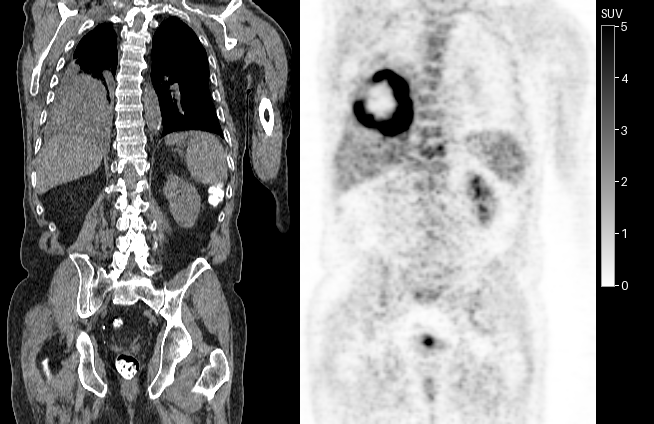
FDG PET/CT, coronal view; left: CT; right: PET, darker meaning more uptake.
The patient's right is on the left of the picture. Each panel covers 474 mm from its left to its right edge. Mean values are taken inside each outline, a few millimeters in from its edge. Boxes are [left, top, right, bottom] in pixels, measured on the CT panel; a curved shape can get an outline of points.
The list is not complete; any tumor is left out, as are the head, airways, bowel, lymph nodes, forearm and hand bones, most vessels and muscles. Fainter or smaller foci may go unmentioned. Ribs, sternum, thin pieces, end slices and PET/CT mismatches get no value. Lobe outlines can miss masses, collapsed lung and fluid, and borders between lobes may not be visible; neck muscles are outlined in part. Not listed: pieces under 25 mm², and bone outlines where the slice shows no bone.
The plane lies in the back part of the trunk.
[{"structure": "left kidney", "location": "[162, 174, 199, 226]", "uptake": "SUVmean 2.1"}, {"structure": "liver", "location": "[36, 133, 102, 192]", "uptake": "SUVmean 1.9"}, {"structure": "left lower lobe", "location": "[151, 38, 222, 136]", "uptake": "SUVmean 0.5"}, {"structure": "right lower lobe", "location": "[74, 53, 116, 78]", "uptake": "SUVmean 1.2"}, {"structure": "left upper lobe", "location": "[153, 17, 208, 80]", "uptake": "SUVmean 0.4"}, {"structure": "right upper lobe", "location": "[71, 23, 116, 59]", "uptake": "SUVmean 0.6"}, {"structure": "spleen", "location": "[165, 131, 227, 183]", "uptake": "SUVmean 1.9"}, {"structure": "aorta", "location": "[142, 83, 161, 134]", "uptake": "SUVmean 0.9"}, {"structure": "left deep back muscles", "location": "[151, 0, 160, 3]"}, {"structure": "right deep back muscles", "location": "[97, 212, 117, 258] and [120, 0, 131, 5]", "uptake": "SUVmean 0.7"}, {"structure": "right gluteus maximus", "location": "outline 35,306 44,308 48,329 33,356 31,367 49,388 53,398 52,402 58,407 62,415 61,423 46,423 47,405 42,400 37,399 29,387 29,379 27,378 29,364 24,357 24,351 26,350 24,317 27,311", "uptake": "SUVmean 0.7"}, {"structure": "left gluteus medius", "location": "[191, 270, 227, 346]", "uptake": "SUVmean 0.7"}, {"structure": "right gluteus medius", "location": "[48, 259, 77, 316]", "uptake": "SUVmean 0.8"}, {"structure": "left gluteus minimus", "location": "outline 186,302 193,322 205,341 204,346 198,344 184,322 181,310", "uptake": "SUVmean 0.7"}, {"structure": "left iliacus", "location": "[168, 276, 183, 288]"}, {"structure": "left ilium, acetabulum and ischium", "location": "outline 198,257 202,257 203,259 205,259 207,264 210,266 211,269 210,267 205,269 197,279 194,280 191,284 189,284 185,292 183,293 183,297 180,300 180,322 182,325 185,326 185,329 190,336 190,339 192,341 191,346 187,354 185,355 185,357 183,359 181,359 174,366 174,369 172,373 172,380 170,384 165,385 163,389 161,390 159,395 157,397 155,397 154,399 151,399 148,391 148,386 151,384 151,381 156,376 160,367 161,343 164,337 165,328 167,327 167,319 160,312 162,304 165,299 165,291 176,291 177,289 180,289 181,287 183,287 186,284 186,281 188,279 188,276 191,271 192,265", "uptake": "SUVmean 0.8"}, {"structure": "right hip bone", "location": "[76, 330, 106, 397]", "uptake": "SUVmean 0.8"}, {"structure": "right ilium", "location": "[69, 253, 92, 318]", "uptake": "SUVmean 1.3"}, {"structure": "sacrum", "location": "[90, 266, 163, 312]", "uptake": "SUVmean 1.3"}, {"structure": "left femur", "location": "[192, 349, 228, 400]", "uptake": "SUVmean 0.4"}, {"structure": "right femur", "location": "[43, 360, 49, 378]"}, {"structure": "left humerus", "location": "[259, 96, 272, 136]", "uptake": "SUVmean 0.6"}, {"structure": "left scapula", "location": "outline 231,0 240,0 240,5 224,21 225,35 228,38 235,39 234,46 227,50 222,24 208,15 222,13 and [182, 0, 203, 14]", "uptake": "SUVmean 0.7"}, {"structure": "right scapula", "location": "outline 59,2 63,2 69,9 76,9 77,12 59,26 50,48 42,60 37,81 37,91 36,93 31,93 32,71 37,65 40,54 56,33 60,22", "uptake": "SUVmean 0.9"}, {"structure": "vertebrae (parts of 17 levels)", "location": "[134, 0, 148, 7] and [113, 2, 122, 8] and [141, 4, 166, 16] and [126, 8, 138, 16] and [125, 17, 133, 25] and [137, 17, 150, 35] and [130, 30, 134, 33] and [123, 34, 145, 52] and [120, 49, 145, 65] and [118, 62, 145, 80] and [116, 77, 140, 93] and [116, 94, 141, 108] and [115, 109, 142, 123] and [116, 124, 145, 140] and [117, 141, 146, 157] and [118, 159, 127, 172] and [129, 159, 145, 175] and [116, 178, 125, 205] and [137, 180, 142, 190] and [114, 195, 147, 230] and outline 139,216 147,227 154,221 153,230 141,228 138,247 135,247 132,243 132,238 129,237 127,247 121,250 120,238 127,234 130,225 132,231 139,232 and [116, 218, 120, 230] and outline 141,235 144,236 144,241 149,249 139,256 135,254 133,249 130,250 124,264 120,264 118,260 118,251 120,250 116,245 116,238 119,236 119,247 124,255 130,244 133,244 135,248 140,247 and [151, 242, 156, 249] and [110, 251, 125, 273] and [137, 253, 161, 275]", "uptake": "SUVmean 2.2"}, {"structure": "right ribs", "location": "[111, 15, 120, 22] and [78, 21, 92, 33] and [121, 30, 124, 37] and [65, 41, 72, 52] and [56, 58, 63, 70] and [50, 75, 56, 87] and [46, 92, 53, 104] and [40, 111, 45, 125] and [35, 139, 40, 153] and [111, 161, 116, 172] and [31, 173, 35, 187] and [36, 204, 41, 213] and [49, 223, 54, 230]"}, {"structure": "left ribs", "location": "outline 167,6 170,6 173,9 177,9 182,13 185,13 189,19 189,22 185,18 181,18 177,14 172,14 171,12 165,10 and [150, 21, 156, 25] and [200, 36, 207, 46] and [147, 36, 149, 40] and [209, 56, 214, 68] and [211, 75, 216, 85] and [212, 90, 219, 100] and [217, 107, 224, 121] and [224, 131, 230, 143] and [228, 156, 233, 168] and [146, 163, 148, 168] and [226, 186, 230, 196] and [218, 212, 223, 220]"}]
Increased uptake in or close to the left kidney lies at [174, 180, 177, 183] and [176, 188, 178, 196]; brightest of these: peak SUV 4.8 in this picture.
Increased uptake in the chest, right of the midline covers [52, 68, 114, 136] (peak above SUV 5, the top of the scale).
There is also increased uptake at [124, 338, 131, 344] (peak above SUV 5, the top of the scale).